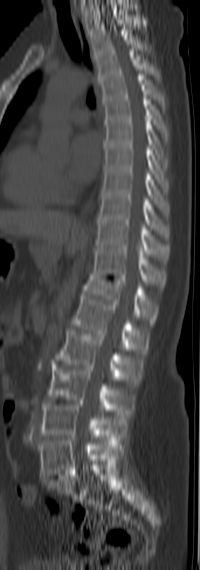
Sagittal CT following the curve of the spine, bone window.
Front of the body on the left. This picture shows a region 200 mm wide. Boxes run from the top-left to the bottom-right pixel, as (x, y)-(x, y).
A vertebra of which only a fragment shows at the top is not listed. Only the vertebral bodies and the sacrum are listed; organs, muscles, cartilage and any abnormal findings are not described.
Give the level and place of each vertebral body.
Vertebral bodies, top to bottom:
- C7: (81, 0)-(97, 11) (only partly shown)
- T1: (85, 15)-(102, 30)
- T2: (91, 35)-(110, 54)
- T3: (98, 55)-(119, 76)
- T4: (102, 78)-(126, 99)
- T5: (105, 100)-(130, 119)
- T6: (106, 120)-(132, 144)
- T7: (105, 145)-(132, 169)
- T8: (103, 175)-(131, 194)
- T9: (101, 195)-(130, 219)
- T10: (97, 220)-(128, 246)
- T11: (95, 250)-(125, 274)
- T12: (88, 280)-(122, 300)
- L1: (75, 300)-(114, 334)
- L2: (61, 333)-(101, 365)
- L3: (50, 370)-(89, 399)
- L4: (42, 405)-(77, 434)
- L5: (41, 440)-(73, 474)
- Sacrum and coccyx: (58, 465)-(160, 559)